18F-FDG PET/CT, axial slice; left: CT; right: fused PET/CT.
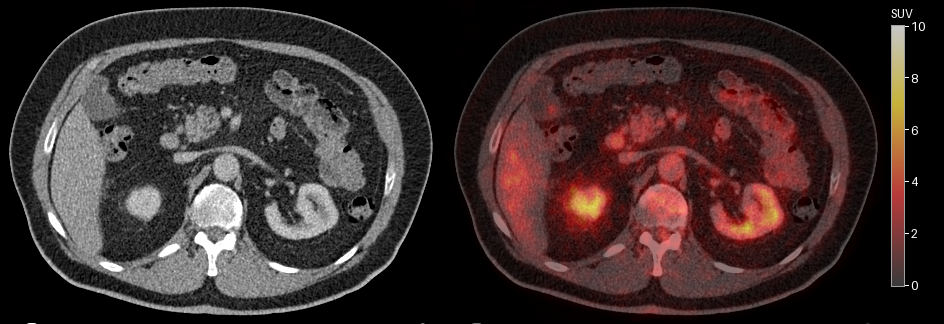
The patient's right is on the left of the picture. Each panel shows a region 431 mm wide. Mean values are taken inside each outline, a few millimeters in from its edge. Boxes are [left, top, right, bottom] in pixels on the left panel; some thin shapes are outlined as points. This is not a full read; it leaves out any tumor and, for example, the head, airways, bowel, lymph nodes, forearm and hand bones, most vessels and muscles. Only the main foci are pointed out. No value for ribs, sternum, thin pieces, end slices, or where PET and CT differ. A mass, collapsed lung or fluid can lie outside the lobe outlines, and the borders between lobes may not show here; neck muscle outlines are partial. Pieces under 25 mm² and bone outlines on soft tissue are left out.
Abdomen.
Gallbladder, [81, 77, 117, 119], mean SUV 1.1. Left kidney [266, 183, 339, 239]: mean SUV 4.4. Right kidney, [124, 187, 160, 219], mean SUV 5.7. The liver is at [50, 103, 105, 253], mean SUV 2.3. Pancreas [184, 105, 220, 141]: mean SUV 2.4. Aorta [213, 154, 238, 181]: mean SUV 2.8. IVC at [173, 153, 195, 162]. Left paraspinal muscles [219, 251, 297, 293]: mean SUV 0.9. Right paraspinal muscles, [130, 250, 205, 290], mean SUV 0.9. The vertebrae (parts of two levels) are at [193, 185, 242, 227] and [195, 231, 205, 239] and [226, 231, 235, 250] and outline 204,237 213,245 224,239 229,245 229,249 224,247 215,253 214,264 217,270 215,275 207,273 209,254 202,244 196,242. The right ribs are at [46, 122, 55, 150] and [49, 211, 63, 235] and [158, 243, 179, 256] and [99, 262, 120, 270]. The left ribs are at [386, 174, 394, 192] and [336, 247, 357, 263] and [270, 264, 298, 272].
Increased uptake in or close to the left kidney lies at [287, 221, 308, 233], [316, 190, 324, 197] and [317, 200, 333, 224]; brightest of these: SUV up to 7.1 here. On PET there is increased uptake at [124, 189, 157, 217], in or next to the right kidney (SUV up to 7.4 here).